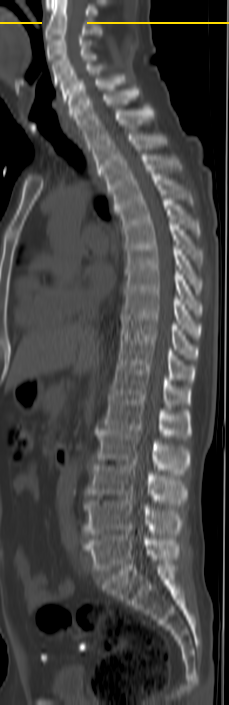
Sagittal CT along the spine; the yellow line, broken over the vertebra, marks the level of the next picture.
Level: C2.
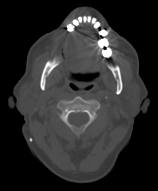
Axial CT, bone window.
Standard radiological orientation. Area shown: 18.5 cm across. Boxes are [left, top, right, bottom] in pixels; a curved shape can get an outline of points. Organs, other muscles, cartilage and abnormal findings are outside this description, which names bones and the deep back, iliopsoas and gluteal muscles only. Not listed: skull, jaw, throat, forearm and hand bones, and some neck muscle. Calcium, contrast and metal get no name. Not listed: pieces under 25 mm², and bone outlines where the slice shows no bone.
| Structure | Location |
|---|---|
| C2 vertebra | [57, 97, 99, 134] |